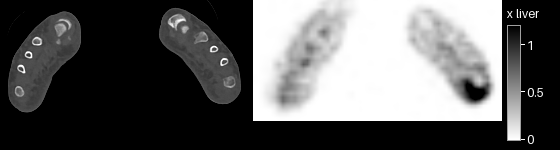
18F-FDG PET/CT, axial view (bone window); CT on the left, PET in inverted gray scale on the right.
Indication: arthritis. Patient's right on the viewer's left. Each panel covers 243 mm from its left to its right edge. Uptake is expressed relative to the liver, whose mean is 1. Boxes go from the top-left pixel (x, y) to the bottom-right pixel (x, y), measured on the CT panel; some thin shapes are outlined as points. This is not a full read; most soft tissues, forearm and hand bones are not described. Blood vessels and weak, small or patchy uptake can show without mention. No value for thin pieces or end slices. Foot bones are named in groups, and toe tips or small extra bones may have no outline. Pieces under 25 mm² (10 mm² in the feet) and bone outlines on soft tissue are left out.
The slice passes through the ankles or feet.
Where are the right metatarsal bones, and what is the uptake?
At (54, 18) to (71, 43) and (32, 35) to (42, 46) and (15, 86) to (24, 96) and (17, 64) to (25, 73) and (25, 51) to (33, 59); mean uptake 0.3 times the liver's.
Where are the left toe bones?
At (170, 14) to (183, 17).
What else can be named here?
Left metatarsal bones: (169, 18) to (189, 39) and (194, 32) to (208, 42) and (224, 77) to (234, 86) and (209, 44) to (219, 53) and (220, 57) to (228, 65); mean uptake 0.3 times the liver's
There is a focus of increased uptake in the left ankle or foot, next to the left metatarsal bones (peak above 1.2 times the liver's mean, the top of the scale), at (209, 79) to (234, 101). A blood vessel, other physiologic uptake, inflammation or a lesion can look like this.